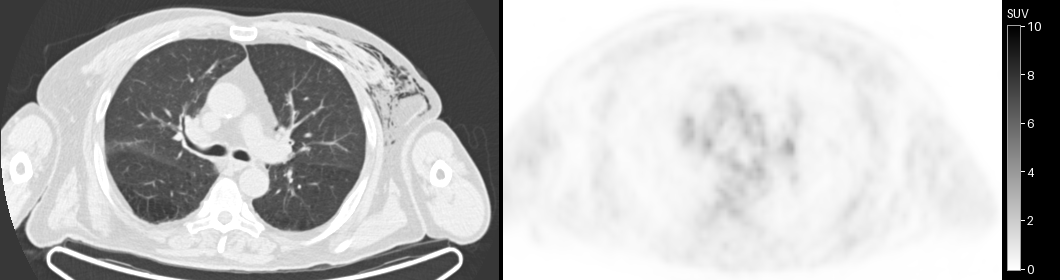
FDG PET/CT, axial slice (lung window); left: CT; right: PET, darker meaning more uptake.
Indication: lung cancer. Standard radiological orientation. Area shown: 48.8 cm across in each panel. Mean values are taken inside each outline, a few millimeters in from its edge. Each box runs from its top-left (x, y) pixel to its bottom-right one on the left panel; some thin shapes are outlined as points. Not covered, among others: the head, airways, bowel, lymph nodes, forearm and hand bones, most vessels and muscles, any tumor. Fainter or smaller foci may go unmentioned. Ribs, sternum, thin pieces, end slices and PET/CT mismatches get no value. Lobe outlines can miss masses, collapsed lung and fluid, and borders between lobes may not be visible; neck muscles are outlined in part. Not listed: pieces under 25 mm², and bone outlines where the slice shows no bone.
Chest.
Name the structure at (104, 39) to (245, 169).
Right upper lobe, SUVmean 0.4.
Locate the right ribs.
At (135, 33) to (176, 58) and (97, 91) to (110, 121) and outline (95, 145) (99, 148) (102, 156) (108, 195) (113, 204) (107, 198) (98, 180) (97, 167) (95, 166) and (195, 203) to (208, 221).
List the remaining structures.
Left humerus: (430, 160) to (451, 186); SUVmean 0.5
Left upper lobe: (246, 44) to (365, 170); SUVmean 0.4
Left ribs: (308, 42) to (344, 70) and (365, 108) to (374, 147) and outline (363, 181) (364, 189) (350, 215) (330, 234) (306, 243) (331, 226) (343, 205) and (241, 204) to (263, 230)
Vertebrae (parts of two levels): outline (223, 179) (236, 185) (240, 196) (239, 215) (259, 228) (257, 237) (239, 227) (221, 230) (211, 226) (189, 232) (191, 224) (211, 215) (209, 198) (215, 185) and (218, 236) to (225, 252); SUVmean 1.6
Left scapula: (337, 241) to (349, 250)
Pulmonary artery: (241, 114) to (280, 160); SUVmean 1.6
Right humerus: (10, 152) to (31, 183); SUVmean 0.9
Sternum: (230, 26) to (257, 40)
Aorta: (209, 82) to (245, 117) and (240, 167) to (268, 197); SUVmean 1.6
Right lower lobe: (106, 151) to (219, 224); SUVmean 0.3
Right deep back muscles: (174, 230) to (216, 250); SUVmean 0.8
Left lower lobe: (252, 161) to (359, 230); SUVmean 0.4
Left deep back muscles: (228, 233) to (270, 254); SUVmean 0.7